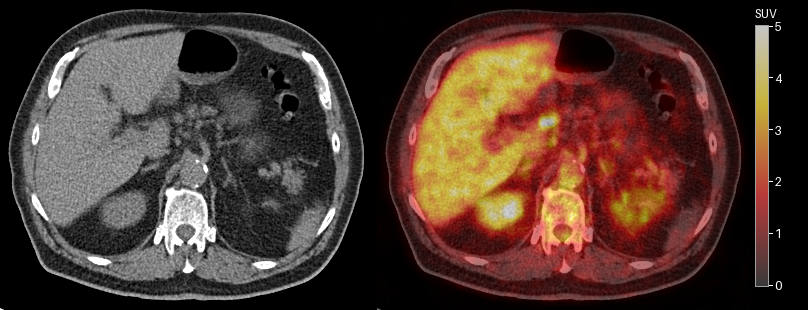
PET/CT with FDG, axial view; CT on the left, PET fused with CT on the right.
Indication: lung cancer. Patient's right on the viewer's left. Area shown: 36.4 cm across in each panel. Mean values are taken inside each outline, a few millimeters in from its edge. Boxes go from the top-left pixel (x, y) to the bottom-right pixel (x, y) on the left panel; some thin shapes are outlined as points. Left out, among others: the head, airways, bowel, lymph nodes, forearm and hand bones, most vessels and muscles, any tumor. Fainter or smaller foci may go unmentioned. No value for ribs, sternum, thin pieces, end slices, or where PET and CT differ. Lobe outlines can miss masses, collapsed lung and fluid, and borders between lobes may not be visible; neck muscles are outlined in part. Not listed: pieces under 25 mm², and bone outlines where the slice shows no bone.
The slice passes through the abdomen.
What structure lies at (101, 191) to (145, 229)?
Right kidney, SUVmean about 4.2, above the liver.
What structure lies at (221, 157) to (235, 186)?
Left adrenal gland.
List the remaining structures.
Pancreas: (173, 103) to (217, 121) and (283, 165) to (302, 193) and (216, 116) to (226, 124); SUVmean about 1.5, below the liver
Inferior vena cava: (147, 147) to (168, 158)
Left deep back muscles: (195, 250) to (249, 281); SUVmean about 1.0
Spleen: (289, 207) to (322, 249)
Stomach: (155, 30) to (240, 104) and (226, 93) to (255, 121) and (246, 139) to (260, 149); SUVmean about 0.5, well below the liver
Left ribs: (319, 80) to (329, 107) and (332, 133) to (338, 150) and (318, 208) to (334, 233) and (207, 228) to (214, 241) and (253, 262) to (275, 267)
Right adrenal gland: (141, 160) to (158, 172)
Portal and splenic vein: (113, 127) to (146, 146) and (269, 160) to (280, 173)
Vertebrae (parts of two levels): (164, 188) to (208, 253) and (184, 262) to (192, 272); SUVmean about 2.8
Liver: (35, 31) to (185, 226); SUVmean about 3.3
Right deep back muscles: (119, 248) to (181, 276); SUVmean about 1.0
Aorta: (179, 160) to (206, 186); SUVmean about 2.8, below the liver
Right ribs: (49, 73) to (60, 96) and (33, 123) to (38, 142) and (32, 194) to (46, 218) and (154, 228) to (163, 243) and (87, 257) to (109, 264)
Increased uptake in or close to the right kidney lies at (127, 203) to (136, 216); peak over SUV 5, where the scale ends.